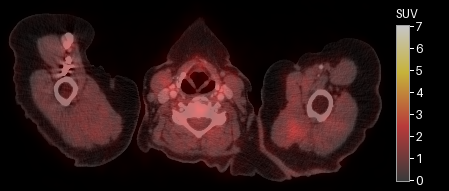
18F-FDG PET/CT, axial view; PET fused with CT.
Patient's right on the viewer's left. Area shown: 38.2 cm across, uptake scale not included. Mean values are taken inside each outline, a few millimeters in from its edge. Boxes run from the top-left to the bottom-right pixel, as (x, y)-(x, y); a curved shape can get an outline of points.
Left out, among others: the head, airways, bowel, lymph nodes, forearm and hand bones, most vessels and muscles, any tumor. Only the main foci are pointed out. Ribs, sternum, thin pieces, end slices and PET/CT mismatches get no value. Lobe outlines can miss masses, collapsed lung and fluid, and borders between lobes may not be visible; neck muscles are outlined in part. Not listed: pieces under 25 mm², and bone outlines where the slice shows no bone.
Middle of the neck.
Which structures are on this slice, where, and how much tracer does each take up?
[{"structure": "left humerus", "location": "(306, 89)-(332, 122)", "uptake": "SUVmean 0.9"}, {"structure": "right humerus", "location": "(54, 69)-(77, 106)", "uptake": "SUVmean 1.0"}, {"structure": "cervical vertebra", "location": "(172, 102)-(225, 137)"}]